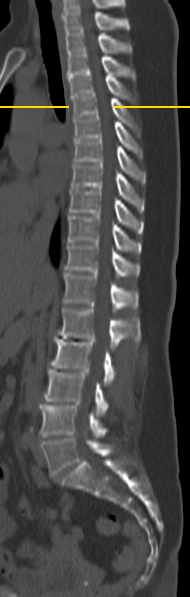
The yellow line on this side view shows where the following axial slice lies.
Level: T5.
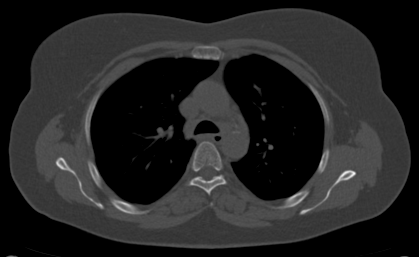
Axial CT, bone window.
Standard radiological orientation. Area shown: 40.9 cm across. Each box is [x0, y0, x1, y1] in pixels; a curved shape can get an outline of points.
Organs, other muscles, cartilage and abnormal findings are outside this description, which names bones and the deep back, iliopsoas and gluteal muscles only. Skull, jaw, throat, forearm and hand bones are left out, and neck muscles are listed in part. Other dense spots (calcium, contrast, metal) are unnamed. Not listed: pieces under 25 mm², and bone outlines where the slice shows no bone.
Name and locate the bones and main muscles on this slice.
Structures:
- T5 vertebra: [193, 141, 221, 171] and [188, 175, 226, 193]
- Left 3rd rib: [310, 86, 329, 122]
- Left 4th rib: [318, 149, 327, 173]
- Left 5th rib: [274, 190, 307, 208]
- Right 3rd rib: [85, 95, 98, 142]
- Right 4th rib: [88, 161, 99, 186]
- Right 5th rib: [111, 200, 149, 214]
- Sternum: [193, 46, 220, 59]
- Left scapula: [300, 169, 355, 213]
- Right scapula: [56, 157, 103, 207]
- Left deep back muscles: [214, 189, 244, 211]
- Right deep back muscles: [173, 189, 204, 211]